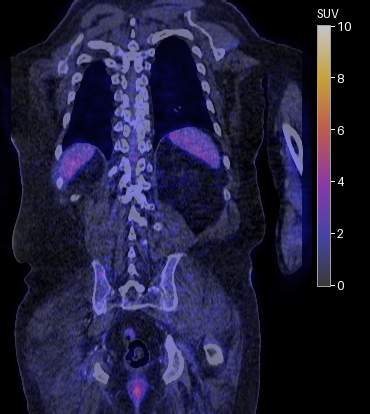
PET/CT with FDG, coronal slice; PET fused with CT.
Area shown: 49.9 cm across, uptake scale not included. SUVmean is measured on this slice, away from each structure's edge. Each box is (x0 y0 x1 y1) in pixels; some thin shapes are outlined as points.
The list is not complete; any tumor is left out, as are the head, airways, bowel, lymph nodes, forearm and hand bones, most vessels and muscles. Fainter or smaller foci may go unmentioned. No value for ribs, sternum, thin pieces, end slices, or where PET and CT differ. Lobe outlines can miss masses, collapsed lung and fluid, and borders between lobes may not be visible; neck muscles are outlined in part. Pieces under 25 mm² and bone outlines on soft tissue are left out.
The plane lies in the back part of the trunk.
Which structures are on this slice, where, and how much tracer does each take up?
The liver is at (59 142 95 179), SUVmean 2.7. Left lower lobe, (150 37 212 147), SUVmean 0.7, well below the liver. The right lower lobe is at (63 62 112 156), SUVmean 0.7, well below the liver. Spleen (168 127 219 168): SUVmean 2.7, similar to the liver. Left deep back muscles (138 229 168 259) and (136 13 156 44): SUVmean 1.0. The right deep back muscles are at (86 197 126 282) and (110 19 129 48), SUVmean 0.9. The left gluteus maximus is at (206 380 226 406), SUVmean 0.8. Right gluteus maximus (29 283 81 413): SUVmean 0.7. Left gluteus medius (176 259 232 340): SUVmean 1.0. The right gluteus medius is at (80 266 92 293). Left ilium (160 253 184 310): SUVmean 1.7. The left hip bone is at (162 333 182 383), SUVmean 1.2. Right ilium (92 260 109 314): SUVmean 1.9. The right ischium is at (93 360 107 385), SUVmean 0.9. Sacrum, (103 281 162 312), SUVmean 1.4. Left femur, (204 343 222 364), SUVmean 0.6. Left humerus (283 124 301 169): SUVmean 1.1. The left scapula is at outline 188,11 190,20 207,32 213,46 216,49 223,49 223,55 219,59 214,57 208,37 202,33 198,27 189,23 186,16, SUVmean 1.2. Right scapula outline 79,36 81,36 81,38 78,44 73,47 72,51 67,56 67,70 65,72 58,72 59,62 65,59 70,51 71,45: SUVmean 1.1. Vertebrae (parts of 16 levels) (130 19 134 25) and (131 30 134 36) and (146 34 154 44) and (127 41 139 51) and (110 45 146 63) and (116 62 128 72) and (135 62 142 72) and (121 77 126 89) and (136 79 142 93) and (122 96 128 108) and (133 96 144 108) and (124 111 145 125) and (122 126 129 136) and (134 126 144 139) and (121 140 128 151) and (138 142 144 153) and (119 157 129 181) and (136 157 144 171) and (118 174 149 201) and (141 193 153 209) and (119 195 123 201) and (129 206 140 224) and (141 217 146 226) and (153 223 160 229) and (129 227 135 239) and (143 240 146 244) and (129 247 134 258) and (127 264 138 274): SUVmean 1.4. Right ribs at (87 41 111 53) and (76 54 88 65) and (105 58 115 66) and (71 73 79 85) and (112 73 119 83) and (114 90 121 100) and (68 92 74 104) and (115 105 122 115) and (63 114 68 128) and (114 122 121 130) and (115 140 119 149) and (55 146 60 158) and (109 167 116 175) and (56 178 61 188) and (70 195 76 199). Left ribs at (155 30 170 42) and (178 30 192 40) and (193 47 201 57) and (147 49 153 55) and (144 62 150 70) and (197 64 204 74) and (141 75 146 87) and (202 82 209 93) and (143 88 146 100) and (207 101 213 113) and (145 105 147 113) and (145 120 148 130) and (214 124 220 136) and (146 140 150 149) and (224 155 229 168) and (147 165 151 171) and (224 189 229 199).
There is a focus of increased uptake in the region below the hip bones, near the midline (peak SUV 4.7 in this picture), at (135 388 138 392).